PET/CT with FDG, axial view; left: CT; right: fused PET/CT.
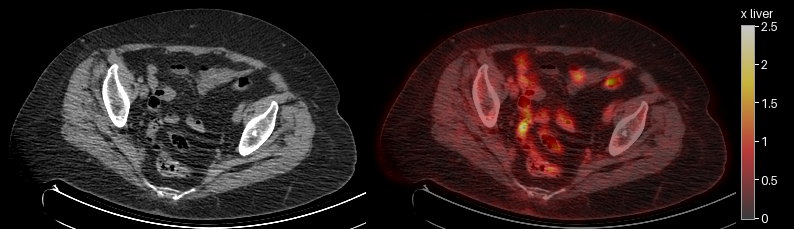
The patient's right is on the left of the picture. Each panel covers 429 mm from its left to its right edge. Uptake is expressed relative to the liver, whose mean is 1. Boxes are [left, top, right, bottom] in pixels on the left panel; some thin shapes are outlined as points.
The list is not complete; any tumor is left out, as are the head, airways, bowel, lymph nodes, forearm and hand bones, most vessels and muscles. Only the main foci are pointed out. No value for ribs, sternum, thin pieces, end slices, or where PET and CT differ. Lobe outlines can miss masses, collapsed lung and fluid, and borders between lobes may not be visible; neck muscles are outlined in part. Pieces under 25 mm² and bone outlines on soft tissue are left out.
Pelvic level.
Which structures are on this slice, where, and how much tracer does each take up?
Structures:
- Left external iliac artery: [237, 103, 244, 110]
- Right external iliac artery: [138, 77, 143, 82]
- Left external iliac vein: [232, 109, 241, 123]
- Right external iliac vein: [140, 86, 147, 98]
- Left gluteus maximus: [203, 158, 298, 195]; mean uptake 0.3 times the liver's
- Right gluteus maximus: outline 67,113 90,125 129,164 142,185 131,183 73,144 63,131; mean uptake 0.4 times the liver's
- Left gluteus medius: [253, 111, 311, 160]; mean uptake 0.3 times the liver's
- Right gluteus medius: [65, 61, 107, 133]; mean uptake 0.4 times the liver's
- Left gluteus minimus: outline 286,107 294,110 289,128 267,147 259,150 279,125 282,110; mean uptake 0.3 times the liver's
- Right gluteus minimus: [90, 62, 106, 115]
- Left iliopsoas: [243, 93, 286, 122]; mean uptake 0.4 times the liver's
- Right iliopsoas: [109, 54, 138, 98]; mean uptake 0.5 times the liver's
- Left ilium: [239, 102, 278, 155]; mean uptake 0.4 times the liver's
- Right ilium: [102, 65, 129, 127]; mean uptake 0.6 times the liver's
- Coccyx or lowest sacrum: outline 145,182 157,188 169,188 181,193 191,189 194,190 175,199 171,196 158,194